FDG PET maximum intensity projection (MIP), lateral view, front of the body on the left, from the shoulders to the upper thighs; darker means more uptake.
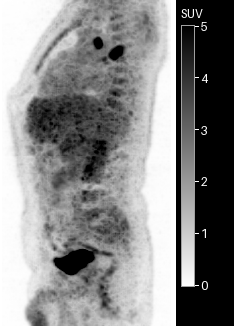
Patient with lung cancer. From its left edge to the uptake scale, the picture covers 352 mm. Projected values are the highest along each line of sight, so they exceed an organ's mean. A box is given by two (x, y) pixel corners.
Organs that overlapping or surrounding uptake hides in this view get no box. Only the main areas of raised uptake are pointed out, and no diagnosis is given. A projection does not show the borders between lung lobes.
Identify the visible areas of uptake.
Liver, (17, 90)-(121, 177), projected value about SUV 3.6. Urinary bladder (52, 248)-(97, 276): peak over SUV 5, where the scale ends. The kidney region is at (77, 133)-(111, 182), peak over SUV 5, where the scale ends.
A focus of increased uptake lies at the level of the chest, at (107, 44)-(125, 59); peak over SUV 5, where the scale ends. There is a focus of increased uptake at the level of the chest (peak over SUV 5, where the scale ends), at (92, 37)-(103, 50).